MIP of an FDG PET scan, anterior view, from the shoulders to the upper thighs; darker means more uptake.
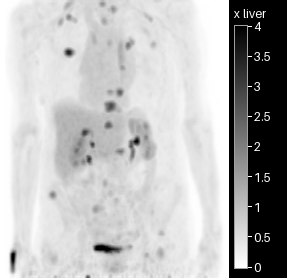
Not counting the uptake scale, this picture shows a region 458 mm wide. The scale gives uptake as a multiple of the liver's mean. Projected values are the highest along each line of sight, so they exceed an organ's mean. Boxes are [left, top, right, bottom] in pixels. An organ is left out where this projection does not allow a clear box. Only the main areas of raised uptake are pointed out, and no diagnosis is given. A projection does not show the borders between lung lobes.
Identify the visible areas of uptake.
[{"structure": "liver", "location": "[52, 103, 131, 183]", "uptake": "around 1.0 on the scale as projected"}, {"structure": "left kidney", "location": "[125, 117, 156, 165]", "uptake": "peak above the display maximum of 4 x liver"}, {"structure": "right kidney", "location": "[63, 124, 95, 173]", "uptake": "up to 3.2 x liver"}, {"structure": "bladder", "location": "[92, 242, 131, 255]", "uptake": "peak above the display maximum of 4 x liver"}]
There is a focus of increased uptake in or next to an elbow, forearm or hand (peak above the display maximum of 4 x liver), at [9, 249, 16, 270]. There is a focus of increased uptake in the right lung field, in or next to the upper lobe of the right lung (up to 3.5 x liver), at [63, 48, 74, 58]. Focal uptake over the spine, at [105, 99, 114, 110]: up to 2.9 x liver. Focal uptake over the spine, at [115, 87, 123, 95]: up to 2.5 x liver. A focus of increased uptake lies over the spine, at [104, 122, 111, 128]; up to 2.5 x liver. There is a focus of increased uptake in the left lung field, in or next to the upper lobe of the left lung (up to 2.1 x liver), at [124, 39, 133, 50]. Uptake next to a vertebra can come from degenerative change or muscle, though infection, inflammation or a tumor can look alike.